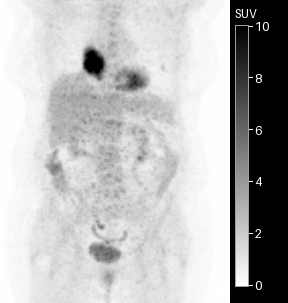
MIP of an FDG PET scan, anterior view, shoulders to thighs, in inverted gray scale.
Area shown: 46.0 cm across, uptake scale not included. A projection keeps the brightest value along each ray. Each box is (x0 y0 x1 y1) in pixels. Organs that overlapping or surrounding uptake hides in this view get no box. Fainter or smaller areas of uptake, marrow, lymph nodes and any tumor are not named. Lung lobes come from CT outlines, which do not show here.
Visible uptake, head to foot:
Heart: (78 52 152 93); peak SUV 8.5 in this picture
Liver: (45 73 146 150); projected value about SUV 2.9
Spleen: (130 89 176 128); projected value about SUV 2.1
Right kidney: (61 109 96 161); peak SUV 4.4 in this picture
Left kidney: (126 121 152 167); peak SUV 5.5 in this picture
Urinary bladder: (88 241 123 266); peak SUV 6.4 in this picture
An area of increased uptake lies in the chest, right of the midline, covering (81 44 108 81); peak over SUV 10, where the scale ends.
Further areas of uptake project over the abdomen or pelvis at (49 163 61 176) and (97 223 104 230); highest among them: peak SUV 5.6 in this picture.